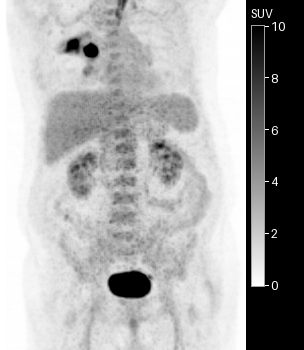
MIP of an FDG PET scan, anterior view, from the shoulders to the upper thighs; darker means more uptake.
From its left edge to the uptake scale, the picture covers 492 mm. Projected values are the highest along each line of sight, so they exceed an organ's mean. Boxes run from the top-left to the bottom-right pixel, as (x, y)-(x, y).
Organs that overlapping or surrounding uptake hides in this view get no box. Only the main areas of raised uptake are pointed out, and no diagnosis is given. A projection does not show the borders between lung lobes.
The liver is at (40, 90)-(152, 173), projected value about SUV 3.9. Spleen (142, 92)-(198, 135): projected value about SUV 3.5. Left kidney (146, 137)-(185, 188): peak SUV 9.9 in this picture. The right kidney is at (64, 151)-(99, 200), peak SUV 8.3 in this picture. Urinary bladder, (106, 268)-(152, 300), peak above SUV 10, the top of the scale.
Increased uptake in the chest, right of the midline covers (62, 31)-(100, 62) (peak above SUV 10, the top of the scale). There is a focus of increased uptake in the lower neck, left of the midline (peak SUV 8.2 in this picture), at (120, 0)-(127, 14). A focus of increased uptake lies in the lower neck or upper chest, near the midline, at (114, 0)-(122, 26); peak SUV 7.4 in this picture. Focal uptake over the spine, at (114, 142)-(134, 154): peak SUV 6.6 in this picture. A focus of increased uptake lies over the spine, at (113, 128)-(131, 140); peak SUV 6.4 in this picture. A focus of increased uptake lies in the chest, right of the midline, at (83, 65)-(93, 77); peak SUV 5.9 in this picture.
Further increased uptake at (147, 274)-(152, 279) (peak SUV 7.6 in this picture) lies outside the named organs, though on this projection it may overlap them.